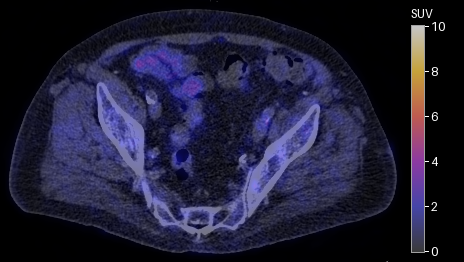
FDG PET/CT, transverse slice; PET fused with CT.
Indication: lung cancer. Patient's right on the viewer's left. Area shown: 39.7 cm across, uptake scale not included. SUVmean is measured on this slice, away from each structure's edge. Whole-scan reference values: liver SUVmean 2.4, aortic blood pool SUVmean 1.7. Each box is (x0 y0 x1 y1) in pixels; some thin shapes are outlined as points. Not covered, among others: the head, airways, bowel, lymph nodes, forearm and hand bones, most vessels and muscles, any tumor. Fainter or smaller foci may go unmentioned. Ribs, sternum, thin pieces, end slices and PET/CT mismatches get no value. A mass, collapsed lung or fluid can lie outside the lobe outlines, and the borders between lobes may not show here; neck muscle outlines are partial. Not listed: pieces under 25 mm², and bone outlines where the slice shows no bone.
Pelvis.
On this slice:
Left external iliac artery: (263 105 274 119)
Right external iliac artery: (146 90 156 102)
Left external iliac vein: (252 114 267 141); SUVmean about 1.6, below the liver
Right external iliac vein: (149 102 160 118)
Left gluteus maximus: outline 338,180 350,184 350,192 344,198 310,212 280,219 262,229 251,229 254,222 289,197; SUVmean about 0.7
Right gluteus maximus: outline 48,157 69,170 88,174 127,194 153,216 153,226 141,229 113,213 52,195 43,184 43,167; SUVmean about 0.7
Left gluteus medius: (285 122 357 190); SUVmean about 0.9
Right gluteus medius: (51 97 117 175); SUVmean about 1.1
Left gluteus minimus: outline 334,111 341,113 345,121 328,149 291,167 292,160 314,146 322,133 325,117; SUVmean about 0.9
Right gluteus minimus: outline 78,87 87,88 90,93 94,118 116,148 116,155 101,149 84,129 75,101 74,93; SUVmean about 1.2
Left iliopsoas: outline 318,88 327,88 325,101 311,104 284,132 269,135 269,127 278,111; SUVmean about 1.0
Right iliopsoas: outline 91,68 108,71 127,83 144,103 142,118 129,115 103,82 92,79 88,75; SUVmean about 1.0
Left ilium: outline 314,103 319,107 319,115 311,146 291,160 249,215 246,193 252,173 265,156 266,148 290,130; SUVmean about 1.5
Right ilium: outline 97,83 105,85 114,101 137,120 144,131 142,169 150,193 148,201 137,174 101,127; SUVmean about 1.6
Sacrum: outline 248,177 244,194 247,215 234,229 215,227 205,235 201,233 197,239 196,233 176,224 163,226 154,215 151,200 156,197 177,220 183,218 181,208 220,207 213,216 215,222 220,222 228,216 228,205 240,198; SUVmean about 1.1